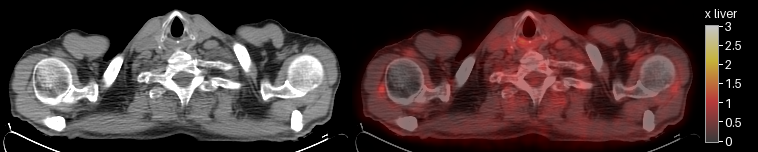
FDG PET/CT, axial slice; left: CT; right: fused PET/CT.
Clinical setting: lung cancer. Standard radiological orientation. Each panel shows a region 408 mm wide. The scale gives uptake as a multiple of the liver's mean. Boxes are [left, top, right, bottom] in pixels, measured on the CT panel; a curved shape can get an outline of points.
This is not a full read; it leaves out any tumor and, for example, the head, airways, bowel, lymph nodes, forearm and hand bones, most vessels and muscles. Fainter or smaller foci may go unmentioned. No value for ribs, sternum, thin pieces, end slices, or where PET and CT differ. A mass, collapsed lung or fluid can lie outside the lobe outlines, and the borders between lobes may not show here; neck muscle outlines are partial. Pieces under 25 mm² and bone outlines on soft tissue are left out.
The slice passes through the thoracic inlet.
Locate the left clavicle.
At [235, 46, 251, 72].
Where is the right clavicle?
At [103, 59, 120, 87].
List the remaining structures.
Right humerus: [33, 58, 72, 104]; mean uptake 0.1 times the liver's
Right rib: [138, 73, 151, 81]
Left humerus: [287, 54, 323, 95]; mean uptake 0.2 times the liver's
Vertebrae (parts of three levels): [168, 51, 190, 63] and outline 192,61 202,71 202,79 185,104 181,103 174,90 158,81 146,81 150,75 164,73 169,66 177,67 and [200, 80, 216, 91] and [149, 88, 162, 97]
Left scapula: [261, 80, 302, 98] and [291, 111, 303, 130]; mean uptake 0.3 times the liver's
Right deep back muscles: [153, 93, 176, 116]; mean uptake 0.6 times the liver's
Left deep back muscles: [190, 93, 211, 118]; mean uptake 0.7 times the liver's
Left ribs: [207, 62, 230, 69] and [212, 78, 238, 87]
Right scapula: [63, 83, 98, 102] and [43, 116, 64, 129]; mean uptake 0.3 times the liver's